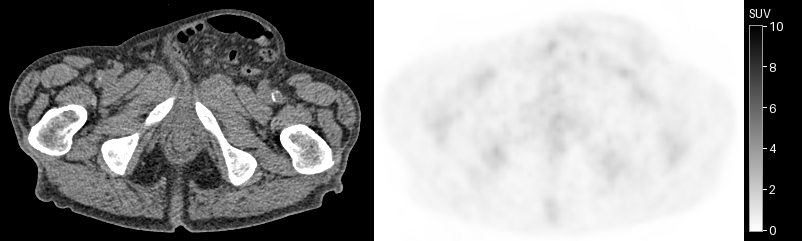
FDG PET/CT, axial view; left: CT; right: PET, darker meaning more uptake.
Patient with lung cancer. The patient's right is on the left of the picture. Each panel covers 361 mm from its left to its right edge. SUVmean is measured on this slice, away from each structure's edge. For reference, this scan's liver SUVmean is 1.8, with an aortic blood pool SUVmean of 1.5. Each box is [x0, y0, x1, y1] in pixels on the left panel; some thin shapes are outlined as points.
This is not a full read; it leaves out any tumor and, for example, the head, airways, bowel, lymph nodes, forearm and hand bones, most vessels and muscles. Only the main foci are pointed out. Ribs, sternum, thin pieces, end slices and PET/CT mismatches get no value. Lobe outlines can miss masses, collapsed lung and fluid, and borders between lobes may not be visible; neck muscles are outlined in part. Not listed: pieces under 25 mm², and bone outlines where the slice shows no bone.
Pelvic level.
Structures:
Left gluteus maximus: [192, 179, 313, 218]; SUVmean 0.5
Right gluteus maximus: [44, 159, 160, 216]; SUVmean 0.6
Left iliopsoas: [281, 106, 308, 124]; SUVmean 0.7
Right iliopsoas: [61, 85, 89, 101]; SUVmean 0.8
Left inferior pubic (ischiopubic) ramus and ischium: outline 196,100 212,114 227,143 256,161 252,173 243,182 234,184 230,180 224,156 197,113; SUVmean 1.4
Right ischium: [101, 133, 140, 173]; SUVmean 1.4
Right inferior pubic (ischiopubic) ramus: [144, 99, 172, 127]; SUVmean 1.1
Left femur: [280, 124, 333, 174]; SUVmean 1.0
Right femur: [28, 104, 86, 155]; SUVmean 0.9